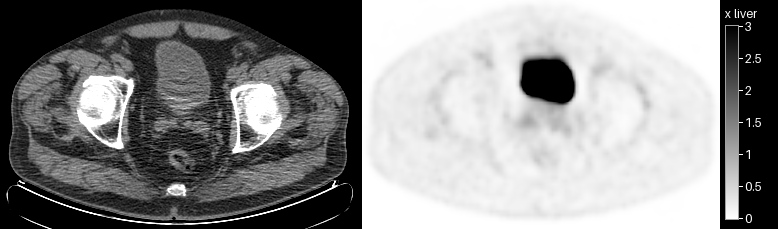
[18F]FDG PET/CT, transverse slice; left: CT; right: PET, darker meaning more uptake.
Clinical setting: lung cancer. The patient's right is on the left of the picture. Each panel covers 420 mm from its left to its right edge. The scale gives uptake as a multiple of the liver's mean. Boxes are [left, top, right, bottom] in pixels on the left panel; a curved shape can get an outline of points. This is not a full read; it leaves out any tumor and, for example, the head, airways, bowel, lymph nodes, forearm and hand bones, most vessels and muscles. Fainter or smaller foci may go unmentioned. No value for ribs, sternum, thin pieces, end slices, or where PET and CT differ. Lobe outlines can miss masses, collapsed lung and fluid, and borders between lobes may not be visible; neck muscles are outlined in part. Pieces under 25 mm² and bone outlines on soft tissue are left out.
Pelvic level.
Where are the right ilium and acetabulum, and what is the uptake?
At [78, 76, 133, 148]; mean uptake 0.2 times the liver's.
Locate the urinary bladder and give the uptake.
At [156, 41, 209, 112]; peak over 3 x liver, where the scale ends.
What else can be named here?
Left femur: [246, 94, 276, 124]
Left external iliac or femoral artery: [239, 62, 248, 71]
Left gluteus medius: [292, 95, 334, 149]; mean uptake 0.2 times the liver's
Right external iliac or femoral artery: [112, 54, 123, 61]
Right iliopsoas: [68, 52, 116, 75]; mean uptake 0.3 times the liver's
Coccyx or lowest sacrum: [167, 185, 185, 195]
Left gluteus minimus: [279, 85, 309, 137]; mean uptake 0.2 times the liver's
Left iliopsoas: [241, 57, 293, 82]; mean uptake 0.3 times the liver's
Right gluteus minimus: [51, 85, 84, 135]; mean uptake 0.3 times the liver's
Left gluteus maximus: [201, 150, 323, 199]; mean uptake 0.2 times the liver's
Right external iliac or femoral vein: [121, 60, 133, 72]
Right gluteus medius: [23, 93, 62, 143]; mean uptake 0.2 times the liver's
Left ilium and acetabulum: [231, 84, 281, 152]; mean uptake 0.1 times the liver's
Right gluteus maximus: [32, 148, 151, 199]; mean uptake 0.2 times the liver's
Right femur: [78, 85, 115, 120]; mean uptake 0.1 times the liver's
Left external iliac or femoral vein: [226, 68, 240, 81]
Increased uptake in or close to the urinary bladder lies at [158, 58, 212, 104]; peak over 3 x liver, where the scale ends.